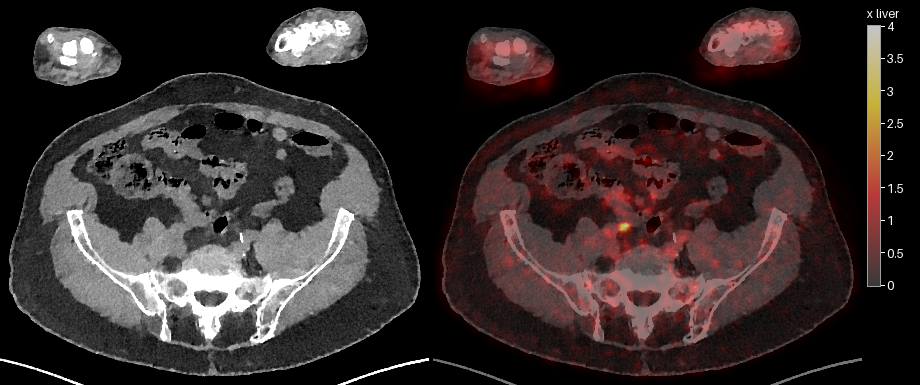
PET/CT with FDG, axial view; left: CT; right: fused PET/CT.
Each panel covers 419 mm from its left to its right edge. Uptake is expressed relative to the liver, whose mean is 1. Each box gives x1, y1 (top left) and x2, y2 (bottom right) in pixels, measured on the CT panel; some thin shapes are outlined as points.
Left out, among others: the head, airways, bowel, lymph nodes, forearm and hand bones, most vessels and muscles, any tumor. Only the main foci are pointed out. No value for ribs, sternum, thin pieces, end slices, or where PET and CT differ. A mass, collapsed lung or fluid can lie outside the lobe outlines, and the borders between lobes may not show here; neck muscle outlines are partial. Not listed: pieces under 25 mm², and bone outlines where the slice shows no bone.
The slice passes through the pelvis.
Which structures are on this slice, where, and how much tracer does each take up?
The left iliac artery is at x1=239 y1=230 x2=255 y2=241. Right iliac artery: x1=170 y1=222 x2=185 y2=237. Left iliac vein: x1=232 y1=241 x2=249 y2=255. Right iliac vein at x1=172 y1=239 x2=186 y2=255. The left deep back muscles are at x1=219 y1=318 x2=249 y2=346, mean uptake 0.2 times the liver's. Right deep back muscles, x1=173 y1=313 x2=202 y2=344, mean uptake 0.3 times the liver's. Left gluteus medius, outline 356,231 365,245 365,263 357,283 315,314 284,326 281,319 287,307 340,261, mean uptake 0.2 times the liver's. The right gluteus medius is at x1=52 y1=242 x2=143 y2=324, mean uptake 0.3 times the liver's. The left iliopsoas is at x1=253 y1=211 x2=334 y2=275, mean uptake 0.4 times the liver's. Right iliopsoas x1=86 y1=218 x2=171 y2=270: mean uptake 0.3 times the liver's. The left ilium is at outline 340,207 353,214 341,249 284,304 272,337 253,345 250,339 257,331 256,312 270,294 274,280 302,275 322,259 333,237, mean uptake 0.5 times the liver's. Right ilium, outline 75,207 81,209 90,243 108,264 131,275 147,273 150,286 166,310 169,340 162,340 159,329 153,325 150,316 141,311 133,296 79,249 67,217 68,210, mean uptake 0.5 times the liver's. Sacrum x1=150 y1=267 x2=272 y2=329: mean uptake 0.6 times the liver's.
There is increased uptake outside the named organs at x1=186 y1=223 x2=196 y2=231 (peak above 4 times the liver's mean, the top of the scale).